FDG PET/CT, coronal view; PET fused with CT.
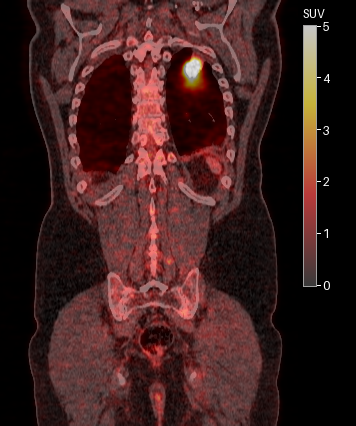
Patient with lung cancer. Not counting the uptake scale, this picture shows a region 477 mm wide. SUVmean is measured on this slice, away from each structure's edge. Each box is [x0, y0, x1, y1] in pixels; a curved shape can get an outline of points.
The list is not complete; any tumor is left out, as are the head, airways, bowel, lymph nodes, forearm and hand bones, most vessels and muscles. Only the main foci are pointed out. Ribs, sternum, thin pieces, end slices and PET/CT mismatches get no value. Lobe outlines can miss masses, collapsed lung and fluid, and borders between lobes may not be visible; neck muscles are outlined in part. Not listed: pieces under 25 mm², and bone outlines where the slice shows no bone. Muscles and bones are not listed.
The plane lies in the back part of the trunk.
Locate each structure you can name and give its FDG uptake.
On this slice:
Lower lobe of the left lung: [166, 49, 226, 155]; mean SUV 0.6
Lower lobe of the right lung: [76, 64, 130, 170]; mean SUV 0.6
Upper lobe of the right lung: [91, 56, 122, 78]
Spleen: [206, 158, 221, 174]
A focus of increased uptake lies in the left lung field, in or next to the lower lobe of the left lung, at [183, 58, 200, 83]; peak above the display maximum of SUV 5.